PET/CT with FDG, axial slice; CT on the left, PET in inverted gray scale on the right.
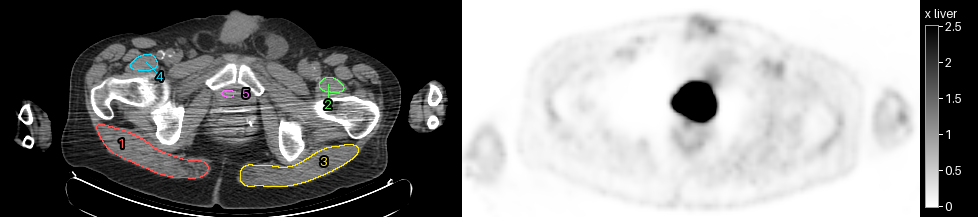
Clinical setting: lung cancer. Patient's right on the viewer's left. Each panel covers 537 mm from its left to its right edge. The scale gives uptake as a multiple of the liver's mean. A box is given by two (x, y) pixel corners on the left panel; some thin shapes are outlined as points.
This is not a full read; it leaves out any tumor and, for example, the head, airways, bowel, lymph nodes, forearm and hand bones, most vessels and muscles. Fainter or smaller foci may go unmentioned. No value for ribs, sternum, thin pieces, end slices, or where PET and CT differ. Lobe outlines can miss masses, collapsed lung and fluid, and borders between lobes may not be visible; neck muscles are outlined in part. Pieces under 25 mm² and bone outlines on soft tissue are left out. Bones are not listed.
Pelvic level.
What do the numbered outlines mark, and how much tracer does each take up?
1: right gluteus maximus, mean uptake 0.2 times the liver's
2: left iliopsoas, mean uptake 0.3 times the liver's
3: left gluteus maximus, mean uptake 0.3 times the liver's
4: right iliopsoas, mean uptake 0.2 times the liver's
5: urinary bladder
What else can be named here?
Right femoral artery: (157, 51)-(164, 59)
Left femoral vein: (300, 64)-(307, 72)
Right femoral vein: (169, 53)-(178, 60)
Increased uptake in or close to the urinary bladder lies at (209, 81)-(254, 122); peak above 2.5 times the liver's mean, the top of the scale.